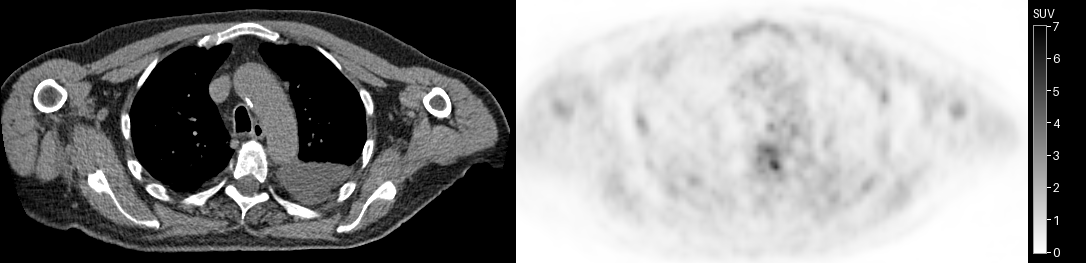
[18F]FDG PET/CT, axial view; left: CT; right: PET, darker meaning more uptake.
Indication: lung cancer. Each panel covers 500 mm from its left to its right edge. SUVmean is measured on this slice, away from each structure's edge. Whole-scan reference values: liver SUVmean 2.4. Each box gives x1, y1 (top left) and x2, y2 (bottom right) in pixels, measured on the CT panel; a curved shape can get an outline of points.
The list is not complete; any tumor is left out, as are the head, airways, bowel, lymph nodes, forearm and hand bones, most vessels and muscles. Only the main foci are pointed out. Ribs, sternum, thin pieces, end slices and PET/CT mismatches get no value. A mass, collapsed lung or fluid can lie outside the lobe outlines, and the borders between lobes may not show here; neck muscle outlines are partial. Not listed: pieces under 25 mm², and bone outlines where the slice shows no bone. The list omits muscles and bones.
The slice passes through the chest.
Upper lobe of the left lung, x1=261 y1=44 x2=365 y2=165, mean SUV 0.7, well below the liver. Upper lobe of the right lung x1=131 y1=44 x2=233 y2=191: mean SUV 0.8, well below the liver. Aorta, x1=234 y1=63 x2=297 y2=162, mean SUV 1.6, below the liver.